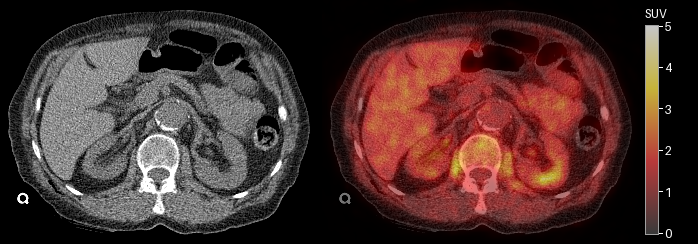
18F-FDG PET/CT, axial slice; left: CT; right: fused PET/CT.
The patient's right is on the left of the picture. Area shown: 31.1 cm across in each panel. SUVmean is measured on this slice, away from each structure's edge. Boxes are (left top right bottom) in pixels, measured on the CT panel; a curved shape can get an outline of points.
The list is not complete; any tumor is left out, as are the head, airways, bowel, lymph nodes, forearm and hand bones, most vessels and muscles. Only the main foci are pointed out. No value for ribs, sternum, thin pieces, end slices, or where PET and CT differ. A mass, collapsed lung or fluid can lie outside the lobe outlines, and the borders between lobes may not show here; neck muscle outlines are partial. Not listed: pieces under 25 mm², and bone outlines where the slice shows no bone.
Abdominal level.
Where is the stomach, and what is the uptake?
At (136 43 203 78); SUVmean 0.6, well below the liver.
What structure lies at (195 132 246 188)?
Left kidney, SUVmean 2.4, above the liver.
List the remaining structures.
Right ribs: (33 140 40 158) and (65 185 80 193)
Inferior vena cava: (133 114 140 119)
Liver: (39 37 148 179); SUVmean 2.0
Left deep back muscles: (167 188 226 221); SUVmean 1.1
Right kidney: (82 135 126 179); SUVmean 2.0, similar to the liver
Left ribs: (279 106 285 119) and (272 160 282 175) and (235 191 246 196)
Right deep back muscles: (87 191 151 219); SUVmean 1.0
Right psoas: (129 159 135 176)
Portal and splenic vein: (135 92 149 105)
Aorta: (155 99 189 128); SUVmean 1.5, below the liver
Pancreas: outline 162,72 171,72 185,79 195,93 187,93 178,85 167,82 158,88 157,98 146,104 150,94 139,88; SUVmean 1.2, below the liver
Left psoas: (182 149 189 175)
Vertebrae (parts of two levels): (138 134 178 191) and (146 183 154 191) and (162 183 169 191) and (153 197 163 213); SUVmean 2.4